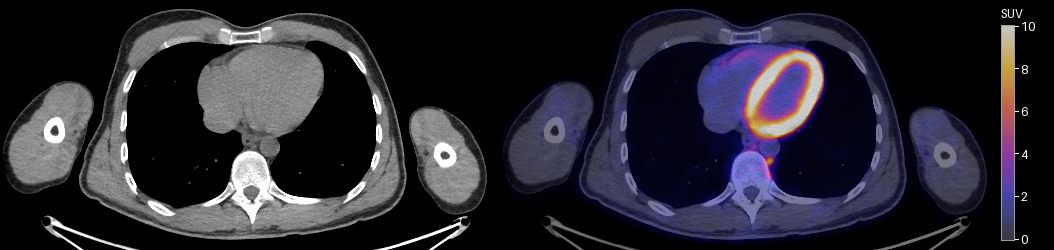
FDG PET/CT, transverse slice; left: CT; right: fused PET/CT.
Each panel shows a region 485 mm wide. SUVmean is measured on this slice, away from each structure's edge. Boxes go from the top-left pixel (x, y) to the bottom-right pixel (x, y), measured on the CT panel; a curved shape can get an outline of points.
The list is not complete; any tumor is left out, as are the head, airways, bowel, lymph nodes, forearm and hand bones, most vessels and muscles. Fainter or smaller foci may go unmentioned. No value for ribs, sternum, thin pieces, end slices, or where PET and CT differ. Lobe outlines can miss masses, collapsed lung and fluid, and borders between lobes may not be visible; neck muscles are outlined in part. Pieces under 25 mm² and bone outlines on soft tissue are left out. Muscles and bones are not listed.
Chest.
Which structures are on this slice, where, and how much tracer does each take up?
Left lower lobe (271, 91) to (374, 196): SUVmean 0.4. The right lower lobe is at (126, 99) to (242, 207), SUVmean 0.5. Right middle lobe (127, 43) to (231, 105): SUVmean 0.3. Left upper lobe, (308, 42) to (368, 101), SUVmean 0.3. Myocardium outline (303, 51) (316, 54) (323, 64) (322, 90) (315, 106) (299, 125) (283, 132) (273, 131) (266, 124) (279, 125) (290, 121) (310, 100) (318, 80) (315, 61) (301, 57) (289, 64) (258, 103) (254, 115) (249, 112) (248, 101) (276, 65): above SUV 10, the top of the scale. Right atrium, (198, 72) to (243, 125), SUVmean 1.4. Left ventricle (255, 58) to (317, 124): SUVmean 3.7. Right ventricle (220, 46) to (297, 101): SUVmean 2.8. Aorta (260, 137) to (279, 156): SUVmean 1.9. Inferior vena cava at (204, 114) to (234, 133).
There is a focus of increased uptake in the chest, left of the midline, next to the spine and the left lower lobe (peak SUV 8.8 in this picture), at (264, 156) to (275, 181). A focus of increased uptake lies in the chest, near the midline, next to the spine and the aorta, at (245, 139) to (257, 152); peak SUV 3.7 in this picture. At the edge of a vertebra, degenerative change or muscle can take up FDG; infection, inflammation or a tumor can look the same.